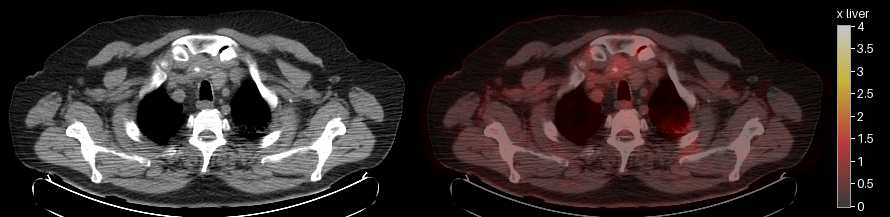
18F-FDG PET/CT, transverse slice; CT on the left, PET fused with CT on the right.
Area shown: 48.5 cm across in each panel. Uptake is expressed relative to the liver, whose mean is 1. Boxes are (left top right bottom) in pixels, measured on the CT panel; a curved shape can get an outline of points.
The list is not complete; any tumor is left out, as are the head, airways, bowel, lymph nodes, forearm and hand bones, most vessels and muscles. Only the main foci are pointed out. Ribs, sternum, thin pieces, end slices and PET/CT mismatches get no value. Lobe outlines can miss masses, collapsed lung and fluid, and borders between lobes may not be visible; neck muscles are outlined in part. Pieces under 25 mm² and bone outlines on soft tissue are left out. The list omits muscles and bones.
The slice passes through the thoracic inlet.
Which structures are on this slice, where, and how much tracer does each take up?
Anatomy and uptake:
- Upper lobe of the left lung: (231 83 269 137); about 0.3 x liver
- Upper lobe of the right lung: (139 89 182 142); about 0.3 x liver
- Left lobe of the thyroid: (205 65 226 89)
- Right lobe of the thyroid: (186 64 205 84)